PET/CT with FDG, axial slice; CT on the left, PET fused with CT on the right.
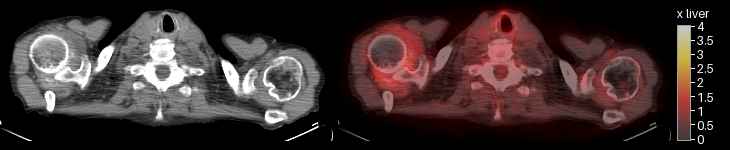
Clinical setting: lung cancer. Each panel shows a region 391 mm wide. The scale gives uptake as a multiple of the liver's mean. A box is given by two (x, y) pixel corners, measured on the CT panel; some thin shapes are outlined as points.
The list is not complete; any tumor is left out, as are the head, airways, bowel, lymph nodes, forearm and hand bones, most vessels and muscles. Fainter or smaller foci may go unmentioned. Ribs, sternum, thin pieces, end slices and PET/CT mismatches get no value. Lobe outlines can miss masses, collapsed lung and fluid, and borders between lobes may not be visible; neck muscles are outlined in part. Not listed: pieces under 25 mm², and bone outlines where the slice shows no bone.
The slice passes through the thoracic inlet.
The left thyroid lobe is at (179, 26)-(185, 37). The right thyroid lobe is at (150, 23)-(155, 33). The left deep back muscles are at (166, 89)-(185, 112), mean uptake 0.6 times the liver's. The right deep back muscles are at (135, 84)-(155, 109), mean uptake 0.6 times the liver's. Left clavicle at outline (224, 64) (230, 65) (235, 71) (241, 83) (242, 91) (251, 95) (240, 96) (234, 91) (227, 78). The right clavicle is at (94, 49)-(111, 71). Left humerus (263, 57)-(301, 100): mean uptake 0.3 times the liver's. The right humerus is at (30, 34)-(69, 75), mean uptake 0.4 times the liver's. Left scapula: (242, 72)-(259, 94) and (266, 109)-(285, 121). Right scapula, (52, 60)-(90, 86) and (45, 91)-(54, 110), mean uptake 0.7 times the liver's. Vertebrae (parts of four levels), (157, 40)-(166, 42) and (137, 44)-(174, 62) and (131, 61)-(191, 91) and (133, 82)-(143, 88) and (180, 86)-(190, 95) and (156, 111)-(161, 119), mean uptake 0.9 times the liver's. Left rib at (191, 68)-(203, 74).
Focal uptake at the level of the lower neck, 10 cm right of the midline, next to the right scapula and the right humerus, at (68, 52)-(76, 69): peak uptake 1.7 times the liver's mean. There is a focus of increased uptake in the right arm or shoulder (peak uptake 1.5 times the liver's mean), at (37, 71)-(55, 83).